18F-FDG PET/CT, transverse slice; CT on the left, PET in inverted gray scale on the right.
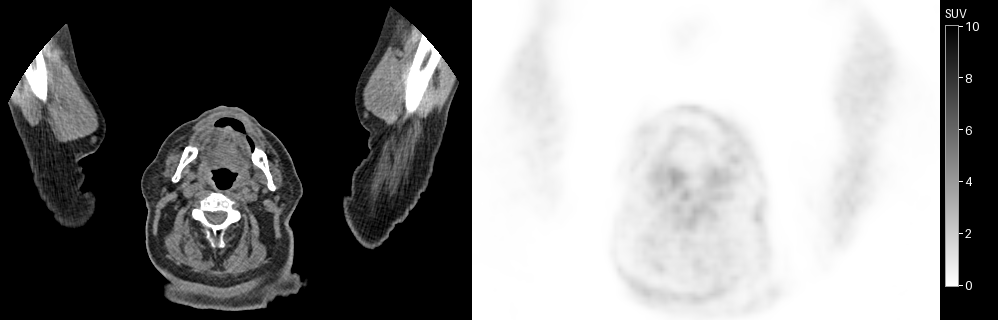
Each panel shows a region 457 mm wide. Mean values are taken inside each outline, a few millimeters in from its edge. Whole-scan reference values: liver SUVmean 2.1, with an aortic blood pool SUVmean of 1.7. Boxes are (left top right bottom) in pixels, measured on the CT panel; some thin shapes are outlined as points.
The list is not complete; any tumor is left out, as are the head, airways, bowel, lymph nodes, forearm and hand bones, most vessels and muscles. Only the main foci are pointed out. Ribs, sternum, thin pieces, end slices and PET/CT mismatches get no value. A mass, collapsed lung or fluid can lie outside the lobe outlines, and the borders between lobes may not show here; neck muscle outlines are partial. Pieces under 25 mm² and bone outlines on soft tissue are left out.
Level of the upper cervical spine.
Left humerus, (404 41 438 112), SUVmean about 0.7. The right humerus is at (26 57 46 100), SUVmean about 0.6. Cervical vertebrae (parts of two levels) at (192 195 240 229) and (201 221 209 226) and (221 223 231 229) and (207 232 214 245) and (219 239 223 246).
A focus of increased uptake lies at the level of the upper neck, right of the midline, in front of the spine, at (197 169 210 186); peak SUV 3.6 in this picture.